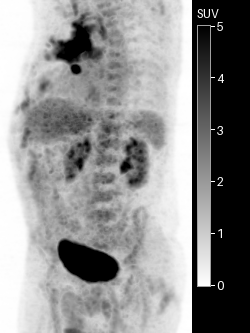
FDG PET maximum intensity projection (MIP), seen from 35° left of the front (left anterior oblique), from the shoulders to the upper thighs; darker means more uptake.
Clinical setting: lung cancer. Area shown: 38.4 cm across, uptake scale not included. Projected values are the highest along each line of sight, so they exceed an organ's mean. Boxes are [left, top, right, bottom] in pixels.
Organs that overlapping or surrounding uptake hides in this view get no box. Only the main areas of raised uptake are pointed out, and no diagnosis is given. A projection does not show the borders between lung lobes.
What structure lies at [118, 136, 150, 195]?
Left kidney, peak above the display maximum of SUV 5.
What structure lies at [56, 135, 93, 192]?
Right kidney, peak above the display maximum of SUV 5.
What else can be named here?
Spleen: [122, 109, 167, 156]; around SUV 2.1 as projected
Bladder: [56, 239, 119, 285]; peak above the display maximum of SUV 5
Liver: [19, 96, 105, 158]; around SUV 2.7 as projected
An area of increased uptake lies in the chest, right of the midline, covering [49, 11, 107, 75]; peak above the display maximum of SUV 5. Focal uptake in the chest, right of the midline, at [38, 82, 49, 90]: SUV up to 3.7 here. Focal uptake in the lower neck, right of the midline, at [72, 2, 78, 15]: SUV up to 3.3 here. A focus of increased uptake lies in the chest, right of the midline, at [87, 86, 96, 98]; SUV up to 3.1 here.